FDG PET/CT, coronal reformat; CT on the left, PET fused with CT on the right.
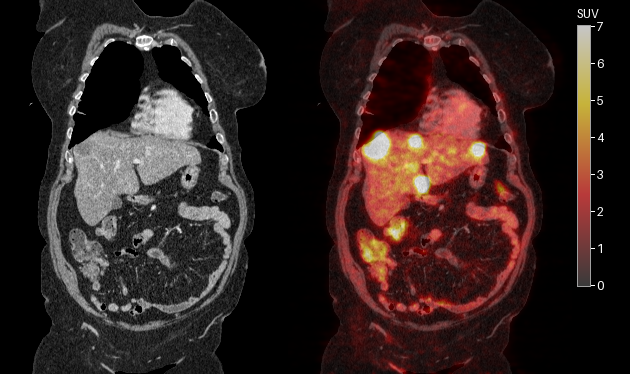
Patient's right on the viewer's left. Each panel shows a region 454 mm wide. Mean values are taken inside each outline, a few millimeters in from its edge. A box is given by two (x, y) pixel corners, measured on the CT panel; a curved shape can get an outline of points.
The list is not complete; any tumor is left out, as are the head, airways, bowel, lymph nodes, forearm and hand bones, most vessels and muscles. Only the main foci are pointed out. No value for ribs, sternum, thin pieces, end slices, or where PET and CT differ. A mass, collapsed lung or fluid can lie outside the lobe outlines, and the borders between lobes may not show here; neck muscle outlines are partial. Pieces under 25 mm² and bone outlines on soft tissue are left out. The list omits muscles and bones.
The plane lies in the front part of the trunk.
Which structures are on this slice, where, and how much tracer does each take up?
Structures:
Gallbladder: (112, 196)-(121, 208); mean SUV 2.4, below the liver
Liver: (73, 131)-(200, 225); mean SUV 2.9 away from the focus
Lower lobe of the left lung: (208, 142)-(221, 150)
Lower lobe of the right lung: (69, 123)-(98, 146)
Middle lobe of the right lung: (73, 88)-(137, 128); mean SUV 0.6, well below the liver
Upper lobe of the left lung: outline (163, 45) (176, 47) (179, 52) (179, 58) (190, 67) (190, 73) (195, 77) (207, 101) (207, 113) (195, 98) (179, 89) (171, 81) (163, 79) (160, 67) (153, 55) (153, 48) (160, 48); mean SUV 0.4, well below the liver
Upper lobe of the right lung: (83, 41)-(142, 91); mean SUV 0.5, well below the liver
Stomach with its contents: (181, 164)-(198, 188) and (144, 198)-(150, 201); mean SUV 2.0; within 1 cm of its outline or inside it: SUV up to 4.8 here
Right atrium: (130, 95)-(145, 128); mean SUV 1.7, below the liver
Right ventricle: (144, 88)-(193, 139); mean SUV 2.1, below the liver
Portal or splenic vein: (132, 159)-(139, 162)
Focal uptake in the chest, right of the midline, next to the liver and the lower lobe of the right lung, at (74, 130)-(102, 162): peak above the display maximum of SUV 7. There is a focus of increased uptake at the edge of the liver (SUV up to 4.5 here), at (108, 167)-(111, 169).
There is increased uptake outside the named organs at (100, 222)-(117, 239) and (74, 245)-(87, 260) (highest among them: peak above the display maximum of SUV 7). Uptake is also increased at (124, 174)-(142, 196), (119, 134)-(136, 151), (179, 142)-(196, 155) and (116, 162)-(129, 173) (highest among them: peak above the display maximum of SUV 7).